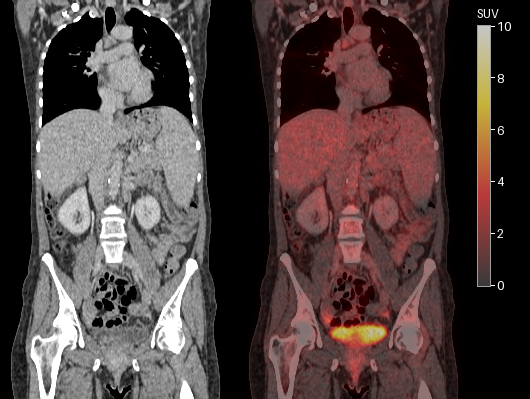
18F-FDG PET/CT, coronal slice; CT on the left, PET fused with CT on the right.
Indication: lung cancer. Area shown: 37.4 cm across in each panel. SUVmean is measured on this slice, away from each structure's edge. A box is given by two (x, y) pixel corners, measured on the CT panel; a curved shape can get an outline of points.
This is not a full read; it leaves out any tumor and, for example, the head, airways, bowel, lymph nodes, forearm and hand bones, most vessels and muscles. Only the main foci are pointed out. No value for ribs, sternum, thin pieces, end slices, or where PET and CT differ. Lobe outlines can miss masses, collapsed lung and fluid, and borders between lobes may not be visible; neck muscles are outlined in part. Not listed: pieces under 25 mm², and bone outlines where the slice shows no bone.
The plane lies in the middle of the trunk.
Bladder, (100, 328)-(148, 344), SUV up to 9.2 here. The left kidney is at (135, 195)-(159, 228), mean SUV 1.6, below the liver. Right kidney, (57, 187)-(89, 233), mean SUV 1.5, below the liver. Liver, (40, 109)-(136, 194), mean SUV 2.1. Lower lobe of the left lung, (136, 88)-(192, 121) and (125, 109)-(132, 113), mean SUV 0.4, well below the liver. The lower lobe of the right lung is at (43, 77)-(98, 125), mean SUV 0.4, well below the liver. Middle lobe of the right lung, (43, 62)-(95, 87), mean SUV 0.6, well below the liver. The upper lobe of the left lung is at (125, 9)-(188, 91), mean SUV 0.5, well below the liver. The upper lobe of the right lung is at (44, 15)-(101, 65), mean SUV 0.5, well below the liver. Pancreas, (130, 150)-(152, 171), mean SUV 1.9, similar to the liver. Spleen (156, 107)-(196, 203): mean SUV 1.8, similar to the liver. Stomach with its contents, (127, 109)-(164, 141), mean SUV 1.8, similar to the liver. The heart muscle is at (128, 71)-(152, 102), mean SUV 1.1, below the liver. Left atrium, (107, 60)-(139, 91), mean SUV 1.4, below the liver. Right atrium, (97, 84)-(117, 104), mean SUV 1.2, below the liver. Left ventricle: (132, 77)-(141, 93). The aorta is at (108, 155)-(121, 199) and (113, 26)-(131, 38), mean SUV 1.8, similar to the liver. Left iliac artery: (130, 255)-(141, 280). Right iliac artery: (92, 262)-(100, 276). Left iliac vein (122, 251)-(132, 269) and (142, 288)-(150, 304): mean SUV 1.4, below the liver. Right iliac vein (95, 245)-(101, 263) and (83, 283)-(91, 299): mean SUV 1.5, below the liver. The IVC is at (88, 152)-(109, 209) and (99, 103)-(115, 125), mean SUV 1.6, below the liver. Portal or splenic vein at (128, 155)-(132, 162) and (144, 146)-(147, 149). Pulmonary artery, (99, 43)-(132, 61), mean SUV 1.4, below the liver. Left gluteus medius, (190, 272)-(202, 331), mean SUV 0.7. Right gluteus medius, (30, 264)-(48, 334), mean SUV 0.7. Left gluteus minimus, (180, 287)-(194, 334), mean SUV 0.7. The right gluteus minimus is at outline (51, 279) (56, 288) (58, 300) (56, 314) (50, 325) (38, 334) (38, 328) (43, 323) (51, 302), mean SUV 0.7. Left iliopsoas muscle outline (129, 223) (131, 223) (132, 228) (145, 244) (146, 250) (155, 266) (157, 284) (160, 287) (183, 268) (183, 276) (178, 287) (160, 308) (152, 301) (135, 265) (132, 249) (130, 248) and (175, 360)-(180, 368): mean SUV 0.7. Right iliopsoas muscle, (54, 236)-(94, 304), mean SUV 0.7. The left iliac bone and acetabulum are at outline (189, 259) (195, 260) (196, 267) (181, 294) (178, 307) (181, 325) (180, 327) (166, 327) (164, 331) (156, 334) (154, 344) (151, 347) (152, 335) (160, 313) (179, 287), mean SUV 1.5. Left ischiopubic ramus: (132, 360)-(138, 370). The right iliac bone and acetabulum are at outline (44, 253) (50, 255) (56, 278) (72, 302) (81, 332) (82, 346) (79, 346) (78, 337) (76, 338) (67, 325) (55, 325) (54, 323) (59, 310) (59, 296) (52, 273) (47, 264) (41, 259), mean SUV 1.4. Right ischiopubic ramus at (93, 360)-(100, 370). Left clavicle at (143, 0)-(148, 5). The right clavicle is at (72, 4)-(78, 10). Left femur, (157, 328)-(184, 353) and (180, 378)-(192, 398), mean SUV 0.7. Right femur, (30, 324)-(76, 398), mean SUV 1.0. Vertebrae (parts of three levels) (105, 206)-(118, 213) and (101, 217)-(125, 237) and (102, 242)-(123, 261): mean SUV 2.3. Right ribs: (73, 17)-(80, 21) and (57, 24)-(65, 31) and (46, 39)-(50, 46) and (41, 52)-(44, 59) and (40, 67)-(42, 74) and (38, 82)-(42, 87) and (40, 99)-(42, 106) and (38, 118)-(40, 126) and (37, 142)-(39, 151) and (37, 170)-(39, 177). Left ribs: (143, 11)-(150, 16) and (160, 19)-(166, 23) and (175, 34)-(178, 38) and (181, 47)-(185, 51) and (186, 62)-(189, 68) and (189, 77)-(192, 83) and (189, 94)-(192, 100) and (193, 116)-(195, 125) and (196, 140)-(199, 149) and (197, 174)-(199, 181).